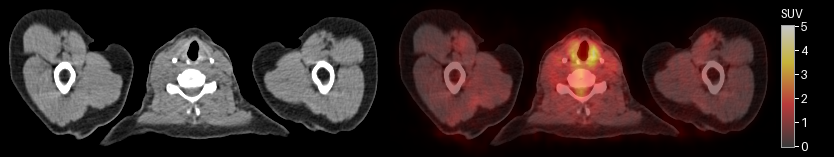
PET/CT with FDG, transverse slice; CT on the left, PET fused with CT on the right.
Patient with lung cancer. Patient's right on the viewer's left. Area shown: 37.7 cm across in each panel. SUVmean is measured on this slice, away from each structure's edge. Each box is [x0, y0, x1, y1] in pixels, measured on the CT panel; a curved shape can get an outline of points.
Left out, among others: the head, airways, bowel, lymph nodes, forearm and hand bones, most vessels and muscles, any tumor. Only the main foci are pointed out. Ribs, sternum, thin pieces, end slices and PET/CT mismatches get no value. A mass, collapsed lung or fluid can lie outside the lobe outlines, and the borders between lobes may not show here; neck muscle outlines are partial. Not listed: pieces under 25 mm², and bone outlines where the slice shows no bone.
The slice passes through the middle of the neck.
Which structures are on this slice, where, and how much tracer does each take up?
| Structure | Location | Uptake |
|---|---|---|
| left deep back muscles (part) | [202, 101, 215, 115] | - |
| right deep back muscles (part) | [168, 105, 181, 113] | - |
| left humerus | [312, 60, 333, 94] | SUVmean about 0.6 |
| right humerus | [55, 61, 74, 94] | SUVmean about 0.9 |
| cervical vertebrae (parts of two levels) | [182, 70, 198, 78] and [178, 73, 204, 86] and [167, 82, 215, 101] | - |
Focal uptake in the middle of the neck, left of the midline, in front of the spine, at [198, 47, 206, 64]: peak SUV 4.2 in this picture.